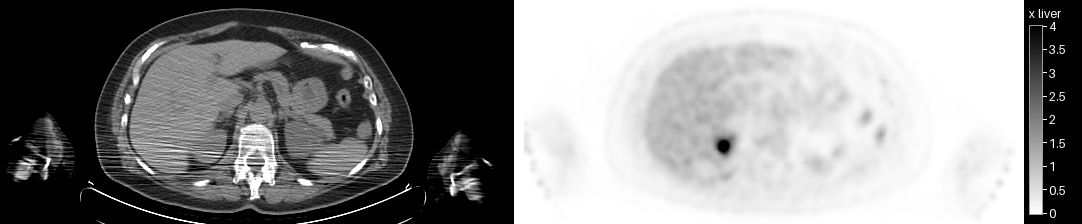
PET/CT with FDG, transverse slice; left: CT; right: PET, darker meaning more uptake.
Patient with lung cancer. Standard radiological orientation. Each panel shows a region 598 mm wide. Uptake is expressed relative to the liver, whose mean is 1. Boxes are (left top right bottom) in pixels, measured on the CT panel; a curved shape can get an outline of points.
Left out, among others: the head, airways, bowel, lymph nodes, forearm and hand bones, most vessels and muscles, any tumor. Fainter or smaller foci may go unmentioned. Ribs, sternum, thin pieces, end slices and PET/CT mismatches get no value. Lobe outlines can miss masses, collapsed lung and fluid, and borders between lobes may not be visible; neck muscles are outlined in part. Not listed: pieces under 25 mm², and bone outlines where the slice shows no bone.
Abdomen.
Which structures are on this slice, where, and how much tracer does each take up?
| Structure | Location | Uptake |
|---|---|---|
| left adrenal gland | (278 109 287 124) | - |
| right adrenal gland | (218 110 233 121) | - |
| left kidney | (285 130 316 156) | - |
| right kidney | (191 130 226 162) | mean uptake 3.0 times the liver's |
| liver | (129 40 286 172) | here 1.0 times the whole liver's mean |
| pancreas | outline 269,71 279,72 286,78 288,91 298,108 328,119 333,138 328,139 320,135 308,122 297,120 287,101 276,94 270,80 255,79 259,73 | mean uptake 0.3 times the liver's |
| spleen | (309 137 366 175) | - |
| stomach | (292 78 327 112) and (257 60 274 67) | mean uptake 0.5 times the liver's |
| aorta | (250 100 270 121) | mean uptake 0.8 times the liver's |
| inferior vena cava | (220 91 242 111) | mean uptake 0.8 times the liver's |
| portal and splenic vein | (278 96 292 116) | - |
| left deep back muscles | (261 178 311 202) | mean uptake 0.3 times the liver's |
| right deep back muscles | (199 178 247 198) | mean uptake 0.4 times the liver's |
| left humerus | (451 175 465 190) | - |
| vertebrae (parts of two levels) | (233 125 275 185) and (248 173 268 198) | mean uptake 0.7 times the liver's |
| right ribs | (122 116 126 126) and (137 159 152 173) and (195 181 208 185) | - |
| left ribs | (365 77 371 88) and (370 95 376 104) and (377 119 381 133) and (350 160 365 174) and (298 179 311 185) | - |
On PET there is increased uptake at (201 137 218 155), in or next to the right kidney (peak above 4 times the liver's mean, the top of the scale).